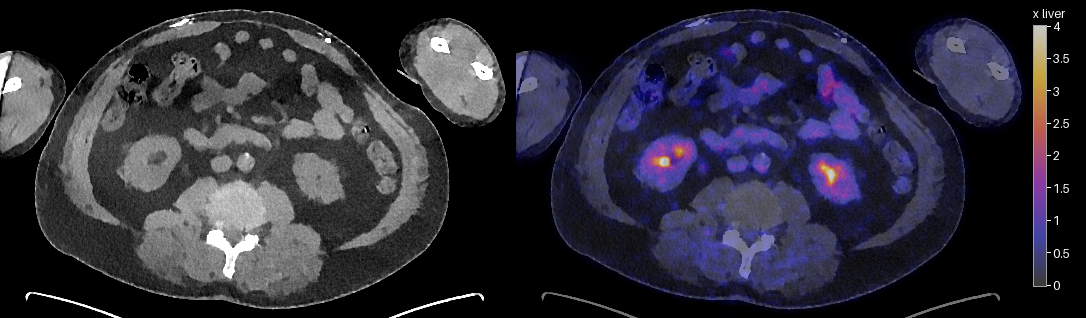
PET/CT with FDG, axial slice; CT on the left, PET fused with CT on the right.
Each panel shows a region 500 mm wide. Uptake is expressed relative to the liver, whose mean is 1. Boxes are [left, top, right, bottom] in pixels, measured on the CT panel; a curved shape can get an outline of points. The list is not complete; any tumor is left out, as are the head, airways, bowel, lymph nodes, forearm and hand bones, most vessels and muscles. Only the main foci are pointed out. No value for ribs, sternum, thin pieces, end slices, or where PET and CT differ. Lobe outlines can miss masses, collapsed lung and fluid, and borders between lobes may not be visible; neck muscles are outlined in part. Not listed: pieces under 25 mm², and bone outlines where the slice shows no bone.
Abdomen.
Left kidney, [293, 153, 343, 201], mean uptake 1.6 times the liver's. Right kidney [124, 136, 180, 190]: mean uptake 1.4 times the liver's. Aorta [236, 153, 254, 170]: mean uptake 0.8 times the liver's. Inferior vena cava [210, 156, 231, 172]: mean uptake 0.8 times the liver's. Left deep back muscles, [238, 240, 316, 290], mean uptake 0.4 times the liver's. Right deep back muscles [141, 234, 222, 279]: mean uptake 0.4 times the liver's. Left psoas [261, 183, 291, 229]: mean uptake 0.2 times the liver's. Right psoas [178, 180, 213, 224]: mean uptake 0.3 times the liver's. Vertebrae (parts of two levels) at [221, 219, 228, 224] and [206, 230, 221, 244] and [245, 234, 258, 244] and outline 216,238 223,239 230,248 245,241 252,244 251,249 241,250 235,256 232,264 234,270 229,276 222,270 226,263 226,254 213,244.
On PET there is increased uptake at [303, 162, 324, 185], in or next to the left kidney (peak above 4 times the liver's mean, the top of the scale). On PET there is increased uptake at [136, 156, 154, 167] and [158, 146, 169, 157], in or next to the right kidney (brightest of these: peak above 4 times the liver's mean, the top of the scale).